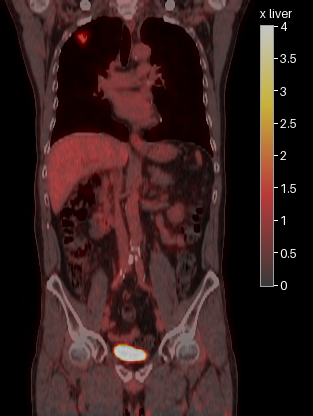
18F-FDG PET/CT, coronal view; PET fused with CT.
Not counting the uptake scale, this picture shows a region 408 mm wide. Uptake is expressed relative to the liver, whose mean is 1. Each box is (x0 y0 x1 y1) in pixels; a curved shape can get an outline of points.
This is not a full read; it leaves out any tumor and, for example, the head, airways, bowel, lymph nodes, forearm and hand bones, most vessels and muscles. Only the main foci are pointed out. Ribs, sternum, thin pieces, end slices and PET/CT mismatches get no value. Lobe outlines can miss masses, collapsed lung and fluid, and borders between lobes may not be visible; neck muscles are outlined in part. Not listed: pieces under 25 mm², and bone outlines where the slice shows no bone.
The plane lies in the middle of the trunk.
Anatomy and uptake:
Left adrenal gland: (149 191 154 196)
Urinary bladder: (114 347 148 362); peak above 4 times the liver's mean, the top of the scale
Left kidney: (167 203 183 224)
Liver: (47 134 127 212); mean uptake on this slice 1.0 times the whole liver's mean
Left lower lobe: (146 109 211 152); mean uptake 0.2 times the liver's
Right lower lobe: (51 106 128 143); mean uptake 0.2 times the liver's
Right middle lobe: (56 84 107 118); mean uptake 0.2 times the liver's
Left upper lobe: (141 19 204 112); mean uptake 0.2 times the liver's
Right upper lobe: (58 19 121 87); mean uptake 0.2 times the liver's
Pancreas: (150 166 173 184) and (106 197 110 209); mean uptake 0.5 times the liver's
Spleen: (195 150 201 162)
Stomach: (141 141 176 162); mean uptake 0.7 times the liver's
Myocardium: (152 119 156 124)
Left atrium: (114 91 151 121); mean uptake 0.8 times the liver's
Aorta: (125 175 142 255) and (132 44 151 58); mean uptake 0.8 times the liver's
Left iliac artery: (135 253 149 290) and (154 310 158 315)
Right iliac artery: outline 129,256 133,256 133,259 132,260 132,262 131,262 130,263 130,265 127,265 126,266 126,271 125,271 124,272 124,277 123,277 122,278 122,281 121,281 120,282 120,284 118,284 117,285 117,287 112,287 112,285 113,284 113,282 114,282 115,281 115,278 116,278 117,277 117,275 118,275 119,274 119,272 120,271 120,269 125,269 126,268 126,266 127,265 127,263 128,262 128,260 129,259 and (104 307 108 315)
Left external iliac vein: (156 319 162 331)
Right external iliac vein: (101 316 107 331)
Right common iliac vein: (119 260 124 268)
Inferior vena cava: (114 181 127 252) and (110 138 119 152) and (114 163 119 171)
Portal and splenic vein: (150 178 153 180)
Pulmonary artery: (106 66 148 87); mean uptake 0.7 times the liver's
Left gluteus medius: (204 291 223 346); mean uptake 0.3 times the liver's
Right gluteus medius: (42 303 55 346); mean uptake 0.3 times the liver's
Left gluteus minimus: (199 300 211 349)
Right gluteus minimus: (53 297 64 340); mean uptake 0.3 times the liver's
Left iliopsoas: (150 253 201 331) and (188 360 203 384); mean uptake 0.3 times the liver's
Right iliopsoas: (66 272 105 331) and (67 366 78 381); mean uptake 0.3 times the liver's
Left ilium and acetabulum: outline 207,272 213,272 218,284 206,294 201,303 193,337 183,337 174,356 171,359 162,359 161,356 158,356 158,350 163,338 181,324 184,316 193,306 196,297 199,296; mean uptake 0.3 times the liver's
Left pubic bone: (136 363 151 381); mean uptake 0.4 times the liver's
Right ilium and acetabulum: outline 51,275 57,275 69,306 74,310 85,331 94,332 104,341 107,356 101,362 97,362 91,356 90,350 86,346 83,346 82,343 75,343 73,338 70,337 67,316 61,300 47,287; mean uptake 0.3 times the liver's
Right pubic bone: (116 366 131 381); mean uptake 0.4 times the liver's
Left clavicle: (166 0 173 8)
Right clavicle: (81 0 89 8)
Left femur: (176 341 198 362); mean uptake 0.2 times the liver's
Right femur: (69 341 90 365); mean uptake 0.2 times the liver's
Left humerus: (209 0 224 8)
Right humerus: (30 0 48 12); mean uptake 0.3 times the liver's
Vertebrae (parts of two levels): (110 0 142 15) and (124 16 131 18); mean uptake 0.4 times the liver's
Right ribs: (78 16 90 24) and (62 34 70 40) and (55 50 59 55) and (53 66 58 71) and (53 81 57 90) and (53 97 58 108) and (50 119 55 130) and (44 141 49 152) and (42 166 45 177) and (45 194 48 205)
Left ribs: (164 19 177 24) and (186 28 194 37) and (196 44 202 49) and (200 59 205 68) and (203 78 206 87) and (203 94 206 105) and (206 116 211 127) and (210 141 215 149) and (214 163 218 171) and (212 191 216 202)
A focus of increased uptake lies in the right lung field, in or next to the right upper lobe, at (79 34 85 43); peak uptake 1.7 times the liver's mean.